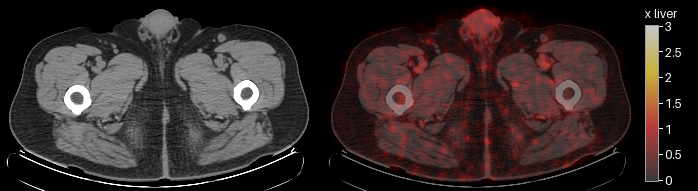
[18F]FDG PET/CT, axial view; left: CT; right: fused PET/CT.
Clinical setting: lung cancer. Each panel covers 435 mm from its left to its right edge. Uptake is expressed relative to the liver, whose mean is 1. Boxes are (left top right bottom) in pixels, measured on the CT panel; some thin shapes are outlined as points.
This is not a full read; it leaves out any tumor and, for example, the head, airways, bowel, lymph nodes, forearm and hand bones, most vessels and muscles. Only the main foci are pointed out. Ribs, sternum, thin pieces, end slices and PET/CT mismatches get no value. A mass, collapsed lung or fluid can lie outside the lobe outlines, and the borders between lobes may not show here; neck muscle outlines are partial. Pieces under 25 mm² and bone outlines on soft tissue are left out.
Upper thighs.
Structures:
- Left gluteus maximus: (206 117 267 160); mean uptake 0.3 times the liver's
- Right gluteus maximus: (57 122 131 165); mean uptake 0.3 times the liver's
- Left femur: (233 80 258 109); mean uptake 0.2 times the liver's
- Right femur: (64 85 91 114); mean uptake 0.4 times the liver's